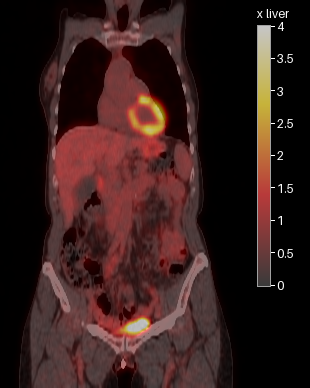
18F-FDG PET/CT, coronal view; fused image.
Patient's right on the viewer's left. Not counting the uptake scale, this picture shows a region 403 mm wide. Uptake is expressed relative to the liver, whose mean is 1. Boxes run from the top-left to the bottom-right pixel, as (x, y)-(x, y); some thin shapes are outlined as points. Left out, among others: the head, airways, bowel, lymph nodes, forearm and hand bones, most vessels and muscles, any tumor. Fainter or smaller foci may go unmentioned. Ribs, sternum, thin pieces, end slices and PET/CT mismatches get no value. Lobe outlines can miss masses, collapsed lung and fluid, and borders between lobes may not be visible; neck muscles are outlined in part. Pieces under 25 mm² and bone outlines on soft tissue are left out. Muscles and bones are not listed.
The plane lies in the front part of the trunk.
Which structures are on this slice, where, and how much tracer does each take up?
Outlined structures:
- Urinary bladder: (112, 319)-(148, 337); peak above 4 times the liver's mean, the top of the scale
- Gallbladder: (70, 175)-(94, 215); mean uptake 0.4 times the liver's
- Liver: outline (80, 125) (85, 125) (86, 128) (105, 128) (106, 131) (116, 131) (117, 135) (129, 135) (130, 138) (148, 138) (148, 143) (141, 143) (135, 149) (130, 149) (129, 152) (122, 156) (118, 165) (106, 165) (104, 155) (96, 156) (93, 174) (79, 177) (69, 194) (72, 200) (72, 221) (69, 227) (65, 227) (64, 216) (59, 206) (60, 194) (59, 178) (56, 174) (56, 147) (60, 138) (66, 134) (66, 131) (72, 131) (73, 128) (79, 128); mean uptake on this slice 1.0 times the whole liver's mean
- Left lower lobe: (166, 116)-(188, 143)
- Right lower lobe: outline (73, 119) (88, 119) (89, 122) (94, 122) (94, 124) (74, 124) (73, 127) (67, 127) (58, 140) (56, 140) (60, 122) (72, 122)
- Right middle lobe: (59, 88)-(101, 124); mean uptake 0.2 times the liver's
- Left upper lobe: (122, 41)-(185, 127); mean uptake 0.2 times the liver's
- Right upper lobe: (61, 41)-(110, 90); mean uptake 0.2 times the liver's
- Pancreas: (100, 169)-(119, 196) and (136, 163)-(146, 177); mean uptake 0.8 times the liver's
- Spleen: (174, 144)-(189, 177); mean uptake 0.7 times the liver's
- Stomach: (138, 141)-(165, 155); mean uptake 1.3 times the liver's
- Myocardium: outline (136, 100) (150, 100) (151, 103) (156, 103) (159, 106) (165, 122) (162, 134) (158, 134) (157, 137) (147, 137) (146, 134) (137, 134) (136, 130) (132, 130) (128, 124) (126, 113) (130, 113) (133, 121) (141, 131) (158, 131) (161, 124) (159, 113) (154, 109) (153, 105) (137, 105); peak uptake 3.4 times the liver's mean
- Right atrium: (95, 91)-(121, 127); mean uptake 0.7 times the liver's
- Left ventricle: (127, 103)-(160, 130); mean uptake 1.3 times the liver's
- Right ventricle: (117, 110)-(131, 130)
- Aorta: (105, 59)-(131, 105) and (119, 200)-(131, 234); mean uptake 0.7 times the liver's
- Left common iliac artery: (121, 235)-(126, 252)
- Left external iliac or femoral artery: (155, 304)-(159, 309)
- Right common iliac artery: (108, 235)-(121, 252)
- Right external iliac or femoral artery: (88, 304)-(91, 309)
- Left external iliac or femoral vein: (155, 310)-(159, 318)
- Right external iliac or femoral vein: (88, 310)-(91, 321)
- Portal and splenic vein: (97, 156)-(106, 171)
- Main pulmonary artery: (128, 78)-(148, 99); mean uptake 0.7 times the liver's
On PET there is increased uptake at (121, 316)-(149, 334), in or next to the urinary bladder (peak above 4 times the liver's mean, the top of the scale).